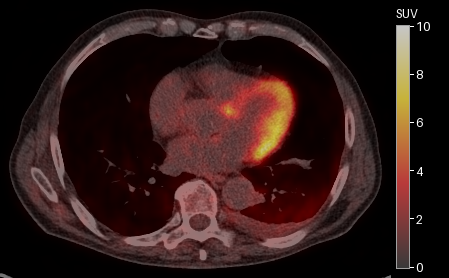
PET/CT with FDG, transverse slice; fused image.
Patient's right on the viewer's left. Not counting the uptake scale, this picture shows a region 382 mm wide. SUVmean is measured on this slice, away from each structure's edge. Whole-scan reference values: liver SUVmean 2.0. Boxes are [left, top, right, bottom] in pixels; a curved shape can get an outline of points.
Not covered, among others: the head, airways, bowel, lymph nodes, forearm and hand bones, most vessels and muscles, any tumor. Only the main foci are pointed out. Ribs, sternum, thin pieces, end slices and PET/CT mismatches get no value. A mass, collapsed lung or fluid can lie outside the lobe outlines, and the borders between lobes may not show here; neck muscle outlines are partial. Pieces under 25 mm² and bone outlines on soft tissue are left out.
The slice passes through the chest.
[{"structure": "left lower lobe", "location": "[241, 149, 338, 219]", "uptake": "SUVmean 0.9, below the liver"}, {"structure": "right lower lobe", "location": "[58, 113, 191, 235]", "uptake": "SUVmean 0.6, well below the liver"}, {"structure": "right middle lobe", "location": "[60, 34, 217, 136]", "uptake": "SUVmean 0.3, well below the liver"}, {"structure": "left upper lobe", "location": "[223, 37, 343, 158]", "uptake": "SUVmean 0.3, well below the liver"}, {"structure": "myocardium", "location": "outline 267,77 280,77 290,83 294,112 287,130 270,152 252,156 246,149 270,136 280,119 283,110 280,89 263,85 234,112 221,108 221,103 247,83", "uptake": "SUVmean 5.2, well above the liver"}, {"structure": "left atrium", "location": "[171, 131, 245, 172]", "uptake": "SUVmean 1.3, below the liver"}, {"structure": "right atrium", "location": "[149, 73, 185, 133]", "uptake": "SUVmean 1.3, below the liver"}, {"structure": "left ventricle", "location": "[215, 86, 282, 148]", "uptake": "SUVmean 2.7, above the liver"}, {"structure": "right ventricle", "location": "[197, 63, 256, 102]", "uptake": "SUVmean 1.2, below the liver"}, {"structure": "aorta", "location": "[221, 176, 256, 209] and [184, 100, 211, 132]", "uptake": "SUVmean 1.3, below the liver"}, {"structure": "left deep back muscles", "location": "[207, 242, 251, 258]", "uptake": "SUVmean 0.8"}, {"structure": "right deep back muscles", "location": "[157, 240, 196, 258]", "uptake": "SUVmean 1.0"}, {"structure": "right scapula", "location": "[31, 168, 56, 200]", "uptake": "SUVmean 0.7"}, {"structure": "sternum", "location": "[194, 28, 216, 37]"}, {"structure": "vertebrae (parts of two levels)", "location": "[164, 180, 234, 249] and [200, 250, 205, 259]", "uptake": "SUVmean 1.5"}, {"structure": "right ribs", "location": "outline 101,34 103,34 102,39 105,44 89,53 61,85 70,63 and [50, 137, 65, 188] and outline 72,202 79,202 85,208 86,212 93,217 97,230 105,238 97,235 81,221 and [169, 214, 179, 225] and [126, 230, 165, 245]"}, {"structure": "left ribs", "location": "[298, 39, 328, 65] and [344, 109, 353, 147] and [329, 166, 347, 207] and [261, 231, 303, 247]"}]